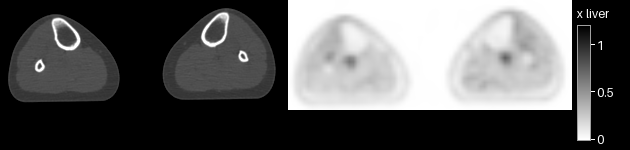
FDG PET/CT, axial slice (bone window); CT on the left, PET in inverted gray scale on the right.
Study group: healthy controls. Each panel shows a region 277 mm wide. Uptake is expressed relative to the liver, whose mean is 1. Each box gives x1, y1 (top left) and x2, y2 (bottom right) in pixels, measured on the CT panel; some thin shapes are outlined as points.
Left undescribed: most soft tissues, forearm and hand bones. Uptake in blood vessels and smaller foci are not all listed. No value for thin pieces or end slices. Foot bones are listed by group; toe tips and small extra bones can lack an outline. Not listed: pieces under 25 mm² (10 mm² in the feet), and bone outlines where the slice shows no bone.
Lower legs.
Structures:
- Left fibula: x1=238 y1=50 x2=248 y2=62
- Right fibula: x1=34 y1=59 x2=44 y2=72
- Left tibia: x1=201 y1=11 x2=229 y2=47; mean uptake 0.1 times the liver's
- Right tibia: x1=51 y1=17 x2=80 y2=51; mean uptake 0.1 times the liver's